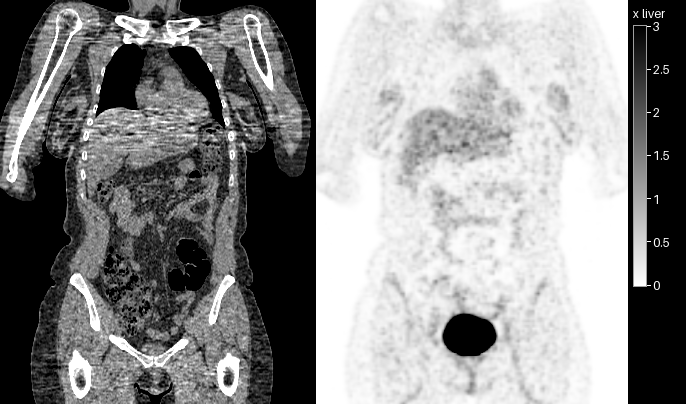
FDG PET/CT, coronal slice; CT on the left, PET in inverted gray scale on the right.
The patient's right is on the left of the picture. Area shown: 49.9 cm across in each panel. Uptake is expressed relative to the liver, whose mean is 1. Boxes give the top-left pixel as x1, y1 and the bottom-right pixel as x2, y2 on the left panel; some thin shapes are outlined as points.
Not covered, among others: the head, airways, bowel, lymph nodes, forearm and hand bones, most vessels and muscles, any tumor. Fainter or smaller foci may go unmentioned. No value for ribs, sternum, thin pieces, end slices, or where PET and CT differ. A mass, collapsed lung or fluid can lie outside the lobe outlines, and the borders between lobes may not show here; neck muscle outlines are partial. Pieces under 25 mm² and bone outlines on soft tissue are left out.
The plane lies in the front part of the trunk.
| Structure | Location | Uptake |
|---|---|---|
| urinary bladder | x1=141 y1=343 x2=164 y2=355 | peak over 3 x liver, where the scale ends |
| gallbladder | x1=99 y1=160 x2=121 y2=179 | mean uptake 0.5 times the liver's |
| liver | x1=86 y1=110 x2=193 y2=197 | here 1.1 times the whole liver's mean |
| left lower lobe | x1=220 y1=123 x2=223 y2=126 | - |
| right middle lobe | x1=96 y1=76 x2=139 y2=115 | mean uptake 0.2 times the liver's |
| left upper lobe | outline 178,48 190,48 205,64 221,104 221,119 223,122 218,122 213,118 210,102 194,83 186,77 180,66 169,55 170,50 177,50 | mean uptake 0.2 times the liver's |
| right upper lobe | x1=105 y1=45 x2=145 y2=75 | mean uptake 0.2 times the liver's |
| stomach | outline 191,135 195,135 197,140 193,150 188,153 180,153 177,156 161,159 148,166 135,164 140,160 159,157 180,139 | mean uptake 0.8 times the liver's |
| right thyroid lobe | x1=151 y1=0 x2=156 y2=3 | - |
| myocardium | outline 185,88 199,91 206,98 209,109 203,120 197,120 196,122 188,120 183,118 175,109 175,97 178,92 | mean uptake 0.4 times the liver's |
| right atrium | x1=135 y1=78 x2=151 y2=103 | mean uptake 0.5 times the liver's |
| left ventricle | x1=183 y1=92 x2=204 y2=118 | mean uptake 0.8 times the liver's |
| right ventricle | x1=147 y1=69 x2=187 y2=123 | mean uptake 0.8 times the liver's |
| left external iliac artery | x1=188 y1=315 x2=189 y2=320 | - |
| right external iliac artery | x1=115 y1=313 x2=118 y2=321 | - |
| left external iliac or femoral vein | x1=185 y1=321 x2=191 y2=333 | - |
| right external iliac or femoral vein | x1=115 y1=323 x2=120 y2=333 | - |
| left gluteus medius | x1=222 y1=287 x2=246 y2=336 | mean uptake 0.3 times the liver's |
| right gluteus medius | x1=57 y1=293 x2=76 y2=347 | mean uptake 0.2 times the liver's |
| left gluteus minimus | x1=218 y1=293 x2=229 y2=321 and x1=225 y1=329 x2=231 y2=337 | mean uptake 0.2 times the liver's |
| right gluteus minimus | x1=76 y1=290 x2=87 y2=330 | mean uptake 0.2 times the liver's |
| left iliopsoas | x1=190 y1=283 x2=219 y2=372 | mean uptake 0.3 times the liver's |
| right iliopsoas | x1=89 y1=285 x2=115 y2=331 and x1=91 y1=348 x2=100 y2=371 | mean uptake 0.3 times the liver's |
| left ilium | outline 225,275 231,275 234,278 234,282 222,293 215,321 209,324 209,313 218,295 219,285 | mean uptake 0.6 times the liver's |
| left pubic bone | outline 182,338 189,338 189,342 169,356 162,366 155,365 155,357 164,356 | mean uptake 0.8 times the liver's |
| right ilium | outline 74,272 78,272 81,275 93,300 99,322 99,331 94,330 90,324 90,313 83,294 76,286 70,283 70,277 | mean uptake 0.7 times the liver's |
| right acetabulum and pubic bone | outline 108,334 123,338 130,349 140,356 152,357 152,365 144,366 135,356 130,355 125,349 121,349 110,342 107,337 | mean uptake 0.8 times the liver's |
| left clavicle | x1=166 y1=18 x2=198 y2=37 | mean uptake 0.5 times the liver's |
| right clavicle | x1=115 y1=16 x2=148 y2=36 | mean uptake 0.6 times the liver's |
| left femur | x1=217 y1=351 x2=238 y2=396 | mean uptake 0.2 times the liver's |
| right femur | x1=68 y1=350 x2=90 y2=399 | mean uptake 0.3 times the liver's |
| left humerus | x1=243 y1=15 x2=272 y2=90 | mean uptake 0.3 times the liver's |
| right humerus | outline 63,9 75,10 81,25 68,41 62,59 18,145 16,175 14,181 9,182 6,177 9,172 9,164 19,126 54,40 55,20 58,13 | mean uptake 0.3 times the liver's |
| sternum | x1=161 y1=32 x2=171 y2=43 and x1=142 y1=31 x2=151 y2=41 | - |
| right ribs | x1=122 y1=34 x2=130 y2=43 and x1=110 y1=47 x2=116 y2=53 and x1=101 y1=67 x2=104 y2=75 and x1=96 y1=85 x2=99 y2=93 and x1=93 y1=104 x2=96 y2=110 and x1=87 y1=119 x2=92 y2=125 and x1=83 y1=132 x2=87 y2=140 and x1=82 y1=151 x2=85 y2=159 and x1=80 y1=170 x2=84 y2=178 | - |
| left ribs | x1=183 y1=37 x2=189 y2=44 and x1=196 y1=47 x2=201 y2=53 and x1=207 y1=63 x2=211 y2=71 and x1=216 y1=79 x2=219 y2=88 and x1=221 y1=100 x2=225 y2=107 and x1=224 y1=119 x2=228 y2=123 and x1=228 y1=132 x2=232 y2=140 and x1=230 y1=151 x2=234 y2=159 and x1=229 y1=176 x2=232 y2=185 | - |
Increased uptake in or close to the urinary bladder lies at x1=126 y1=313 x2=179 y2=355; peak over 3 x liver, where the scale ends. The bladder's uptake reaches beyond its CT outline.